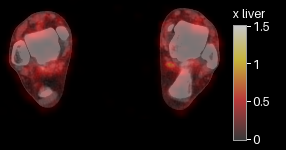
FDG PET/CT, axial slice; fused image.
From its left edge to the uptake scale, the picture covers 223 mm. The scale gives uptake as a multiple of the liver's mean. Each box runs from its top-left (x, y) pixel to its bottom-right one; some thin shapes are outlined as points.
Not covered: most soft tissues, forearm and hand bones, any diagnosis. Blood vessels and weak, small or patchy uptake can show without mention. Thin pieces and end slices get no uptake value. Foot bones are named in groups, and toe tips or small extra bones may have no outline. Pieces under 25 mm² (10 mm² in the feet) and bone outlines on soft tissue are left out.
Ankle or foot level.
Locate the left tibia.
At (168, 24) to (173, 30).
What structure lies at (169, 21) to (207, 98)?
Left tarsal bones, about 0.1 x liver.
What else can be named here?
Right fibula: (12, 41) to (30, 65); about 0.1 x liver
Left fibula: (200, 43) to (216, 67); about 0.1 x liver
Right tibia: (55, 26) to (68, 46)
Right tarsal bones: (24, 27) to (61, 67) and (40, 88) to (52, 97); about 0.1 x liver